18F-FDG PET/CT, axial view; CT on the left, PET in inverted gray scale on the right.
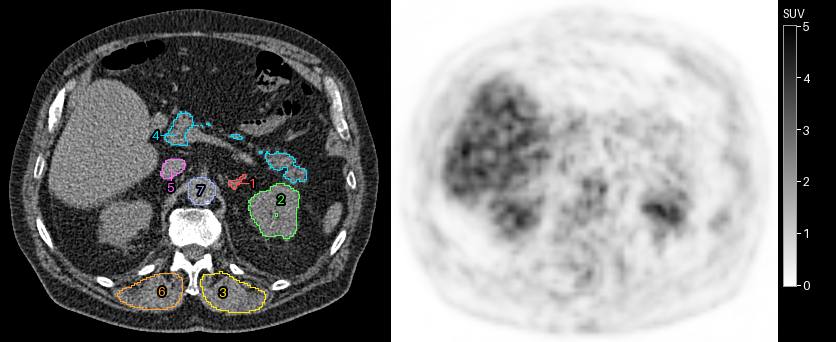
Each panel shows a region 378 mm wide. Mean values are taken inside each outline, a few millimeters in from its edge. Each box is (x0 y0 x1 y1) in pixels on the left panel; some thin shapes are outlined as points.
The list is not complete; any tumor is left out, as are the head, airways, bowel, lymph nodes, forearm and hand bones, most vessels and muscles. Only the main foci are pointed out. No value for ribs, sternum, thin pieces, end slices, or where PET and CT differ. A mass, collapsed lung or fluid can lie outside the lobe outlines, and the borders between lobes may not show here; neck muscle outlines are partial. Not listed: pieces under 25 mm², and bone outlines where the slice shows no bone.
Abdomen.
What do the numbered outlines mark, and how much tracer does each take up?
1: left adrenal gland
2: left kidney, SUVmean 2.4, below the liver
3: left deep back muscles, SUVmean 0.8
4: pancreas, SUVmean 1.7, below the liver
5: inferior vena cava, SUVmean 1.7, below the liver
6: right deep back muscles, SUVmean 0.8
7: aorta, SUVmean 2.3, below the liver
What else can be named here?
Right kidney: (99 199 152 244); SUVmean 2.7, similar to the liver
Liver: (48 79 158 207); SUVmean 2.9
Spleen: (323 202 342 233); SUVmean 1.6, below the liver
Portal and splenic vein: outline 193,126 203,134 230,143 236,150 247,154 252,162 243,161 232,150 212,142 199,139 188,141 186,133
Vertebrae (parts of two levels): (170 208 219 247) and (171 251 182 270) and (205 253 213 272) and (177 259 207 293); SUVmean 1.8
Right ribs: (34 154 44 176) and (37 217 52 246) and (139 265 154 273) and (96 277 112 286)
Left ribs: (339 120 349 136) and (347 171 355 187) and (331 230 346 253) and (230 265 242 273) and (273 280 289 289)